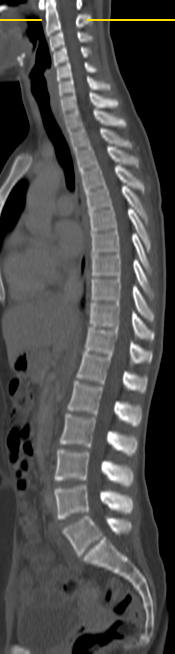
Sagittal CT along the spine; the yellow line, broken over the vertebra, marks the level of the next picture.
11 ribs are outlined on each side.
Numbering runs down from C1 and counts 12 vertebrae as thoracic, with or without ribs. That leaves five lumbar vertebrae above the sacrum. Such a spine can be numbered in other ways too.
The line crosses the C2 vertebral body.
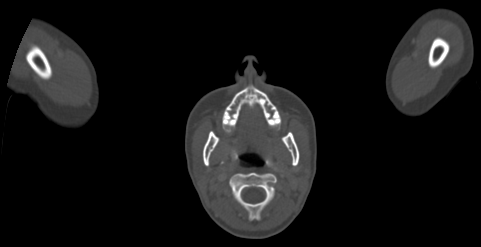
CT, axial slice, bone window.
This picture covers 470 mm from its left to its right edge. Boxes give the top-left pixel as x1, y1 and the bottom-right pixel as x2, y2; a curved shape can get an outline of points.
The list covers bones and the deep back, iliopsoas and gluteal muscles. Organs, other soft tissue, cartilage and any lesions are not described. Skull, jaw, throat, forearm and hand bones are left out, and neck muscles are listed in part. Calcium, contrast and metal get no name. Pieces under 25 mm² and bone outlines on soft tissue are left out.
C2 at x1=229 y1=174 x2=276 y2=220. The left humerus is at x1=428 y1=36 x2=449 y2=68. Right humerus: x1=26 y1=45 x2=51 y2=79.